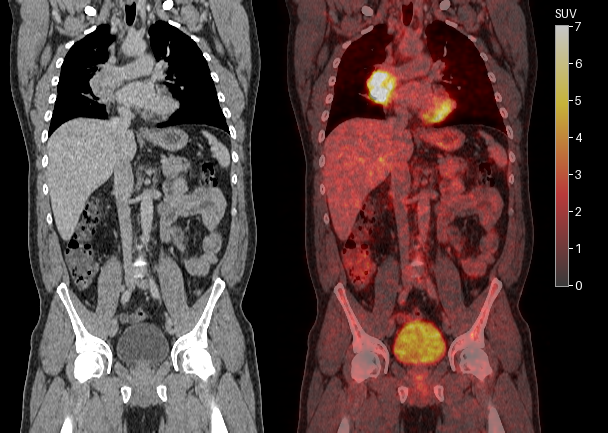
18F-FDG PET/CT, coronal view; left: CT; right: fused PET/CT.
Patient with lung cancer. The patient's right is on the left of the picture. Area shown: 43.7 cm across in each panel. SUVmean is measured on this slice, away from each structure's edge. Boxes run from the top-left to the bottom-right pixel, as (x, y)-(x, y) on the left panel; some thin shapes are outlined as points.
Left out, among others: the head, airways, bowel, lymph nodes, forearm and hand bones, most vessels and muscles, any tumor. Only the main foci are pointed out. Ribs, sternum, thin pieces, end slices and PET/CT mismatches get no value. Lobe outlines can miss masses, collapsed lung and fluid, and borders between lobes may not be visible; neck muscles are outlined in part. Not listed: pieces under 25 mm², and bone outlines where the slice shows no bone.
The plane lies in the middle of the trunk.
The urinary bladder is at (117, 330)-(167, 363), peak SUV 5.6 in this picture. The liver is at (46, 118)-(135, 239), SUVmean 2.0. The left lower lobe is at (165, 92)-(229, 132), SUVmean 0.6, well below the liver. Right lower lobe (48, 94)-(106, 134): SUVmean 0.4, well below the liver. The right middle lobe is at (58, 86)-(84, 93). Left upper lobe (149, 21)-(214, 102): SUVmean 0.8, below the liver. Right upper lobe, (57, 24)-(113, 91), SUVmean 0.8, below the liver. Pancreas, (162, 156)-(189, 179), SUVmean 2.1, similar to the liver. Spleen (201, 131)-(229, 168): SUVmean 1.6, below the liver. Stomach (146, 127)-(187, 151): SUVmean 2.2, similar to the liver. Left thyroid lobe: (136, 0)-(140, 8). The right thyroid lobe is at (120, 0)-(123, 5). Myocardium, (152, 90)-(176, 117), SUVmean 4.2, well above the liver. Left atrium (117, 81)-(158, 110): SUVmean 1.9, similar to the liver. Right atrium: (122, 109)-(125, 111). Left ventricle at (154, 99)-(160, 108). Aorta, (140, 187)-(153, 239) and (122, 36)-(145, 55), SUVmean 1.5, below the liver. The left iliac artery is at (149, 277)-(159, 299) and (166, 313)-(171, 323). The right iliac artery is at (121, 291)-(130, 303) and (112, 319)-(116, 323). Left iliac vein (136, 277)-(148, 290) and (166, 322)-(173, 333): SUVmean 1.4, below the liver. Right common iliac vein at (124, 270)-(133, 288). Right iliac vein at (108, 324)-(117, 336). The inferior vena cava is at (113, 157)-(132, 265) and (110, 109)-(133, 134), SUVmean 1.4, below the liver. The portal and splenic vein is at (160, 159)-(167, 164). Pulmonary artery (108, 56)-(151, 81): SUVmean 1.4, below the liver. Left gluteus medius (218, 292)-(241, 353): SUVmean 1.0. The right gluteus medius is at (39, 300)-(62, 361), SUVmean 1.0. Left gluteus minimus (209, 306)-(226, 357): SUVmean 1.0. Right gluteus minimus (60, 304)-(72, 351): SUVmean 0.9. Left iliopsoas, (158, 255)-(212, 335), SUVmean 0.9. Right iliopsoas, (71, 257)-(121, 338), SUVmean 0.9. The left ilium and acetabulum are at outline (216, 277) (223, 281) (224, 286) (210, 311) (210, 318) (205, 330) (206, 346) (203, 348) (190, 348) (184, 353) (180, 353) (176, 360) (177, 370) (175, 370) (171, 359) (172, 347) (180, 336) (190, 332) (196, 325) (209, 303) (211, 289), SUVmean 1.8. Left inferior pubic (ischiopubic) ramus (156, 384)-(165, 400): SUVmean 1.6. The right ilium and acetabulum are at outline (60, 283) (64, 283) (73, 308) (86, 331) (91, 336) (102, 339) (109, 347) (111, 351) (109, 372) (107, 372) (107, 364) (101, 361) (97, 355) (79, 353) (77, 351) (77, 337) (70, 315) (62, 298) (58, 295) (57, 287), SUVmean 1.7. Right inferior pubic (ischiopubic) ramus, (121, 386)-(130, 402), SUVmean 1.8. Left clavicle: (163, 0)-(171, 8). Right clavicle: (85, 6)-(94, 16). The left femur is at (182, 349)-(213, 381) and (211, 403)-(226, 432), SUVmean 1.1. Right femur, (74, 351)-(103, 383) and (60, 416)-(71, 432), SUVmean 1.1. Vertebra at (134, 259)-(145, 265). The right ribs are at (84, 26)-(94, 33) and (65, 41)-(73, 48) and (56, 58)-(62, 66) and (51, 77)-(57, 85) and (48, 94)-(55, 102) and (44, 111)-(51, 121) and (42, 131)-(47, 141) and (42, 156)-(47, 166) and (43, 184)-(47, 192) and (46, 214)-(51, 222). Left ribs at (168, 21)-(179, 27) and (191, 36)-(198, 40) and (203, 52)-(209, 61) and (211, 73)-(217, 81) and (218, 92)-(223, 100) and (223, 109)-(229, 117) and (229, 126)-(235, 138) and (232, 152)-(237, 162) and (232, 174)-(236, 183).
On PET there is increased uptake at (118, 321)-(165, 361) and (133, 358)-(138, 361), in or next to the urinary bladder (brightest of these: peak SUV 5.6 in this picture).
An area of increased uptake lies in the chest, right of the midline, next to the pulmonary artery, covering (89, 69)-(117, 106); peak above SUV 7, the top of the scale.